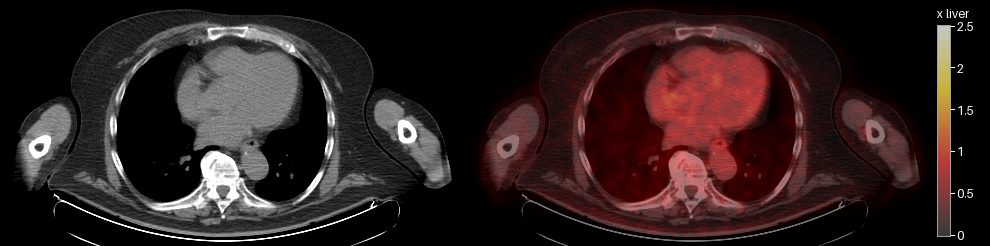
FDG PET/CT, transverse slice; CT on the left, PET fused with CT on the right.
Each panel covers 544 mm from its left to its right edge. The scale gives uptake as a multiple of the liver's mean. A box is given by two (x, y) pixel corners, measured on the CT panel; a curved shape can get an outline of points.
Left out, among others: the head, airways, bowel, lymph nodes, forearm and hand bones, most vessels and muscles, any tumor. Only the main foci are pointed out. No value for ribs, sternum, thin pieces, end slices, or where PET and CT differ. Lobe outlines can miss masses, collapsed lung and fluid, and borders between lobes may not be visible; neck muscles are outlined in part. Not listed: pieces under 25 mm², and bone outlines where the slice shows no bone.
Chest.
| Structure | Location | Uptake |
|---|---|---|
| left lower lobe | (256, 130)-(326, 200) | mean uptake 0.3 times the liver's |
| right lower lobe | (117, 121)-(212, 201) | mean uptake 0.3 times the liver's |
| right middle lobe | (117, 45)-(187, 125) | mean uptake 0.3 times the liver's |
| left upper lobe | (285, 63)-(325, 135) | mean uptake 0.2 times the liver's |
| myocardium | outline (265, 55) (282, 57) (292, 65) (297, 88) (293, 103) (283, 120) (263, 128) (257, 123) (273, 116) (284, 102) (288, 87) (285, 72) (273, 63) (264, 63) (255, 70) (244, 88) (237, 89) (232, 84) (247, 65) | mean uptake 0.8 times the liver's |
| left atrium | (199, 106)-(256, 144) | mean uptake 0.8 times the liver's |
| right atrium | (176, 70)-(204, 121) | mean uptake 0.7 times the liver's |
| left ventricle | (230, 64)-(287, 122) | mean uptake 0.7 times the liver's |
| right ventricle | (202, 46)-(258, 83) | mean uptake 0.6 times the liver's |
| aorta | (242, 148)-(269, 180) and (206, 86)-(220, 104) | mean uptake 0.7 times the liver's |
| left deep back muscles | (227, 204)-(263, 217) | mean uptake 0.2 times the liver's |
| right deep back muscles | (182, 204)-(217, 218) | mean uptake 0.3 times the liver's |
| left humerus | (398, 120)-(415, 142) | mean uptake 0.2 times the liver's |
| right humerus | (29, 135)-(50, 156) | mean uptake 0.2 times the liver's |
| sternum | (208, 26)-(248, 39) | - |
| vertebrae (parts of two levels) | (196, 153)-(238, 207) and (217, 199)-(232, 211) | - |
| right ribs | (133, 55)-(148, 71) and (116, 83)-(124, 102) and (111, 116)-(115, 135) and (112, 151)-(124, 179) and outline (203, 182) (206, 186) (205, 192) (196, 197) (189, 206) (162, 210) (152, 207) (154, 204) (181, 200) (197, 190) | - |
| left ribs | (322, 81)-(330, 99) and (328, 111)-(333, 126) and (325, 138)-(332, 157) and (297, 172)-(322, 201) and outline (240, 179) (249, 193) (270, 205) (258, 206) (253, 204) (238, 189) (237, 184) | - |